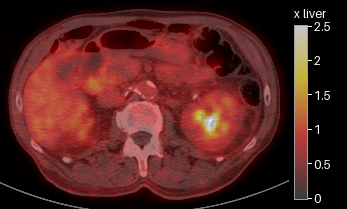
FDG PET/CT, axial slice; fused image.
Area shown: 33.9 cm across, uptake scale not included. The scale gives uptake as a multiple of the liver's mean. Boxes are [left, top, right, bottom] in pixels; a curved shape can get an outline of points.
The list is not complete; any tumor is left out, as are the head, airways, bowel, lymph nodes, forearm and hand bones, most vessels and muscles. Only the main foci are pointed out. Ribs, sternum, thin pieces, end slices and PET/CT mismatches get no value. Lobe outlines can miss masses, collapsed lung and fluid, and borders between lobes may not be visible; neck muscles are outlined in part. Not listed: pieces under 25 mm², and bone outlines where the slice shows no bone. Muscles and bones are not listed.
Abdomen.
| Structure | Location | Uptake |
|---|---|---|
| gallbladder | [59, 54, 77, 84] | - |
| left kidney | [182, 91, 241, 145] | mean uptake 1.0 times the liver's |
| right kidney | [73, 119, 88, 139] | - |
| liver | [24, 55, 87, 148] | mean uptake on this slice 1.0 times the whole liver's mean |
| pancreas | [105, 54, 138, 82] | mean uptake 0.7 times the liver's |
| stomach | [96, 28, 190, 63] | mean uptake 0.5 times the liver's |
| aorta | [138, 81, 156, 98] | mean uptake 0.8 times the liver's |
| inferior vena cava | [97, 86, 119, 107] | mean uptake 0.8 times the liver's |
On PET there is increased uptake at [204, 114, 216, 131], in or next to the left kidney (peak over 2.5 x liver, where the scale ends).